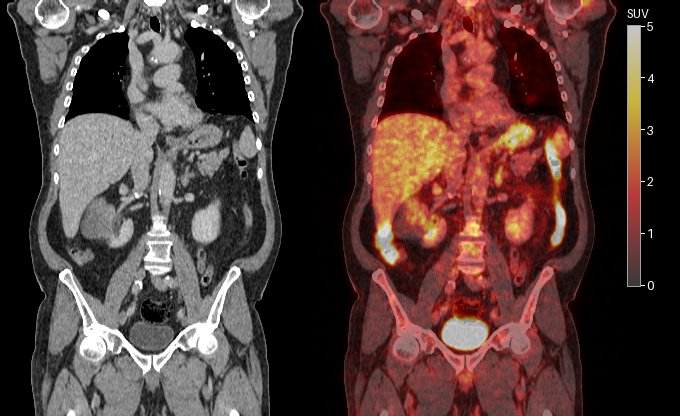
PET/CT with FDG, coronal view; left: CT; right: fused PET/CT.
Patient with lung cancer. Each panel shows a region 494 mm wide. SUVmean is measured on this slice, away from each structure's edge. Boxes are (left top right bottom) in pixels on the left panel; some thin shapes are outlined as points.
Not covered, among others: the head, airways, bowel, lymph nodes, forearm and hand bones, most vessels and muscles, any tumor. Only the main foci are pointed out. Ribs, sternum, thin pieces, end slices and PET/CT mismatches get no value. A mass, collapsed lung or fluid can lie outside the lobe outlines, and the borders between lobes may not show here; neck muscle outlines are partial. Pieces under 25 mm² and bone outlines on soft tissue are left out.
The plane lies in the middle of the trunk.
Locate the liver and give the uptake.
At (58 114 138 237) and (147 148 152 162); mean SUV 2.7.
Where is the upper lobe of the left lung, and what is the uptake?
At (184 28 248 113); mean SUV 0.6.
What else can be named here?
Stomach with its contents: (176 126 222 147); mean SUV 3.7
Lower lobe of the right lung: (65 109 84 121) and (115 114 128 119)
Left adrenal: (180 165 193 186)
Left ribs: (191 21 204 27) and (213 30 221 35) and (227 41 233 48) and (237 52 241 59) and (241 62 246 70) and (244 77 249 83) and (248 92 252 100) and (252 112 257 123) and (256 139 259 147) and (258 169 261 177)
Right common iliac vein: (136 268 144 280)
Lower lobe of the left lung: (238 109 252 121)
Left clavicle: (198 4 207 14)
Left iliac artery: (164 275 175 286) and (178 307 184 316); mean SUV 1.5
Left gluteus medius: (232 281 248 329); mean SUV 0.6
Left kidney: (192 201 219 243); mean SUV 2.4
Upper lobe of the right lung: (72 34 128 95); mean SUV 0.5
Right ribs: (113 26 123 33) and (96 34 103 38) and (82 47 88 53) and (75 56 80 63) and (70 69 75 76) and (67 82 71 89) and (64 97 69 106) and (58 116 64 126) and (54 144 57 153) and (54 172 57 183)
Aorta: (159 161 175 205) and (151 43 177 63) and (140 84 147 91); mean SUV 1.9
Right iliac artery: (131 281 141 295) and (127 302 135 316)
Left iliopsoas muscle: outline 176,242 180,242 183,248 185,249 189,258 191,260 191,263 193,264 193,269 194,270 194,273 196,274 196,282 197,283 197,288 198,289 198,293 199,294 199,297 200,298 204,298 205,296 207,296 208,294 210,294 211,292 213,291 213,289 215,288 216,285 218,284 219,281 221,280 222,277 223,277 224,275 226,274 224,275 224,282 222,285 222,288 220,290 220,291 218,292 214,301 212,302 212,304 210,305 210,308 208,309 208,312 205,318 203,319 197,319 196,321 189,321 189,320 187,318 187,311 186,310 186,307 185,306 185,304 183,301 183,298 182,297 182,294 181,293 181,290 180,289 180,285 178,284 178,279 176,278 176,255 175,254 175,245 176,244 and (211 345 227 374); mean SUV 0.8
Left femur: (197 332 216 355) and (229 409 238 415); mean SUV 0.7
Pancreas: (197 148 228 175); mean SUV 1.6
Left ventricle: (180 103 190 123)
Right humerus: (35 0 68 29); mean SUV 0.7
Spleen: (239 127 255 156); mean SUV 2.4
Right iliopsoas muscle: outline 138,240 140,240 141,244 135,274 117,307 114,325 107,327 98,321 82,297 78,285 102,302 105,299 108,285 113,275 128,258 and (76 365 93 383); mean SUV 0.7
Right gluteus minimus: (65 287 78 333); mean SUV 0.7
Left iliac vein: (151 275 166 289) and (178 315 186 325); mean SUV 1.2
Right iliac vein: (118 311 126 323)
Vertebrae (parts of four levels): (144 0 164 5) and (148 215 169 235) and (144 242 171 261) and (145 266 169 273); mean SUV 2.4
Left humerus: (235 0 268 20); mean SUV 0.8
Middle lobe of the right lung: (70 92 128 113); mean SUV 0.5
Bladder: (129 322 172 349); peak above the display maximum of SUV 5
Left gluteus minimus: (222 289 238 333); mean SUV 0.7
Left iliac bone, acetabulum and pubis: outline 232,266 236,266 240,273 224,292 216,327 205,329 199,334 196,337 194,346 191,348 182,349 178,346 173,349 158,372 155,370 153,366 154,354 163,352 187,326 195,322 202,322 203,324 207,321 211,307 223,288 224,281; mean SUV 1.4
Right femur: (79 335 105 361) and (67 410 74 415); mean SUV 0.7
Right gluteus medius: (49 292 66 338); mean SUV 0.7
Heart muscle: (180 96 201 128); mean SUV 1.4
Right atrium: (136 109 156 128); mean SUV 1.7
Right kidney: (82 206 132 246) and (119 184 127 194); mean SUV 1.8
Right clavicle: (99 9 108 20)
Left atrium: (148 90 183 125); mean SUV 1.8
Right iliac bone, acetabulum and pubis: outline 65,268 69,270 75,286 88,305 95,321 111,330 117,330 133,349 144,356 149,356 149,368 146,372 143,374 143,369 134,361 128,349 120,349 117,353 114,353 107,348 107,343 103,338 101,340 97,336 87,336 84,333 84,322 82,321 82,315 75,296 68,288 68,285 59,278 60,272; mean SUV 1.4
Portal or splenic vein: (198 154 208 158)
Pulmonary artery: (152 64 179 85); mean SUV 1.8
IVC: (131 126 157 190); mean SUV 2.0
Left scapula: (242 19 252 25) and (225 0 229 1)
Increased uptake in or close to the right kidney lies at (112 229 121 237); peak above the display maximum of SUV 5.
There is increased uptake outside the named organs at (238 202 251 244) (peak above the display maximum of SUV 5). Uptake is also increased at (63 221 83 263) and (233 141 246 177) (highest among them: peak above the display maximum of SUV 5).